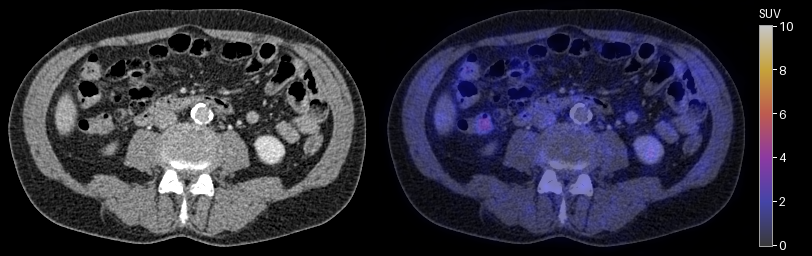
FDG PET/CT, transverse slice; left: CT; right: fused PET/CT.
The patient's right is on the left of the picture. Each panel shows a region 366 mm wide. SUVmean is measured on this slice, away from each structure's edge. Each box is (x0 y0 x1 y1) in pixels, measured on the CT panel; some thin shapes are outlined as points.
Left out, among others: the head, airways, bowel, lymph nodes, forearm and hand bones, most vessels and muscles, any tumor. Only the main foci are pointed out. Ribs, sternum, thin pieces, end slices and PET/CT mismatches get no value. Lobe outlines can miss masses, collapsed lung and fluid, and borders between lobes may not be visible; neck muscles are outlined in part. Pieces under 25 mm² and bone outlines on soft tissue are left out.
Abdomen.
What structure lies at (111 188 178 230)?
Right deep back muscles, SUVmean 0.8.
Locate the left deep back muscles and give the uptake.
At (193 188 258 232); SUVmean 0.9.
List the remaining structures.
Right psoas: (124 130 156 170); SUVmean 1.0
Right kidney: (103 142 116 153)
Vertebrae (parts of two levels): (171 162 187 167) and (159 170 175 192) and (199 174 213 195) and (167 181 181 192) and (191 182 206 193) and (180 201 186 218)
Liver: (54 93 76 133); SUVmean 1.6
Left psoas: (222 131 247 172); SUVmean 1.0
Left kidney: (254 136 284 163); SUVmean 1.9
Aorta: (191 104 212 123); SUVmean 1.1
Inferior vena cava: (154 111 176 127); SUVmean 1.7